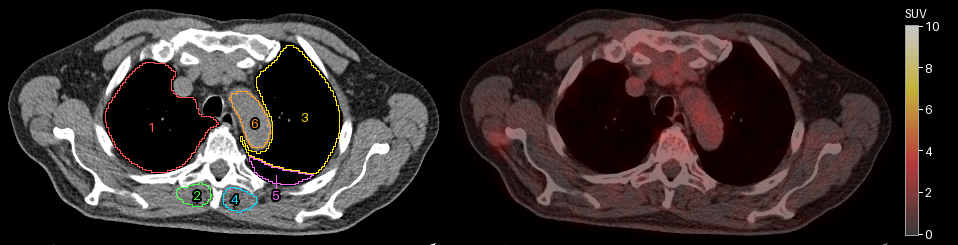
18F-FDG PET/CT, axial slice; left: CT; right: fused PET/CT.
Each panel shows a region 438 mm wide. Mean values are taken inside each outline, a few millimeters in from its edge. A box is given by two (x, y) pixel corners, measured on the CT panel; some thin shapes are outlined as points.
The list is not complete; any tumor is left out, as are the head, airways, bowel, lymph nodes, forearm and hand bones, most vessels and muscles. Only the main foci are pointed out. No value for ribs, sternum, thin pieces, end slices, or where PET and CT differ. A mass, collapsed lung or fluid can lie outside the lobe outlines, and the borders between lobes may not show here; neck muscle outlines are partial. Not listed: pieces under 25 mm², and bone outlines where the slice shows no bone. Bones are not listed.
The slice passes through the chest.
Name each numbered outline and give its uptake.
1: right upper lobe, SUVmean 0.4
2: right deep back muscles, SUVmean 0.8
3: left upper lobe, SUVmean 0.5
4: left deep back muscles, SUVmean 0.7
5: left lower lobe
6: aorta, SUVmean 1.9